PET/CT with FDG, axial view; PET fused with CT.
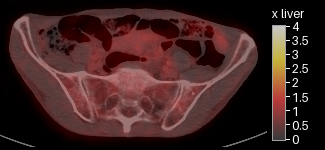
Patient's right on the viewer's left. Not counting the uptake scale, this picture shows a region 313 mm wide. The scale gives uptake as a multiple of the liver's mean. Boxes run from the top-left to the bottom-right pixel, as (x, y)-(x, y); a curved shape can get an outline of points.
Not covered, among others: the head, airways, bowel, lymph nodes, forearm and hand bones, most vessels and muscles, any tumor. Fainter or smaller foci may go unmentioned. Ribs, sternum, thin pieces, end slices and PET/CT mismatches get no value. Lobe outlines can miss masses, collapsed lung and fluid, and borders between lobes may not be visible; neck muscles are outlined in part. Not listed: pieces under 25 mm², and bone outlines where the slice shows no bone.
Pelvic level.
Left iliac artery: (163, 55)-(170, 61). The right iliac artery is at (94, 52)-(98, 59). Left iliac vein: (163, 67)-(176, 77). Right iliac vein: (91, 62)-(97, 68). Left deep back muscles at (133, 124)-(156, 134). Right deep back muscles (97, 120)-(121, 134): mean uptake 0.4 times the liver's. Left gluteus maximus: (177, 117)-(206, 133). The right gluteus maximus is at (48, 102)-(86, 130), mean uptake 0.3 times the liver's. The left gluteus medius is at outline (249, 58) (252, 59) (250, 70) (227, 93) (205, 113) (197, 116) (191, 114) (207, 91), mean uptake 0.3 times the liver's. The right gluteus medius is at outline (14, 44) (58, 86) (67, 100) (65, 104) (49, 97) (19, 68) (11, 52), mean uptake 0.4 times the liver's. The left iliopsoas is at (168, 51)-(230, 80), mean uptake 0.3 times the liver's. Right iliopsoas (35, 41)-(94, 71): mean uptake 0.4 times the liver's. Left ilium, outline (242, 34) (253, 42) (246, 58) (206, 88) (181, 122) (168, 130) (164, 129) (164, 117) (179, 95) (181, 81) (202, 83) (220, 74) (229, 65), mean uptake 0.6 times the liver's. Right ilium outline (22, 17) (28, 19) (30, 37) (41, 59) (63, 73) (82, 72) (81, 85) (92, 110) (90, 121) (83, 119) (74, 110) (57, 79) (26, 49) (14, 26): mean uptake 0.7 times the liver's. The sacrum is at (82, 68)-(180, 132), mean uptake 0.7 times the liver's.